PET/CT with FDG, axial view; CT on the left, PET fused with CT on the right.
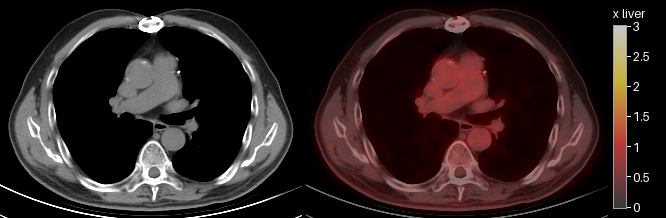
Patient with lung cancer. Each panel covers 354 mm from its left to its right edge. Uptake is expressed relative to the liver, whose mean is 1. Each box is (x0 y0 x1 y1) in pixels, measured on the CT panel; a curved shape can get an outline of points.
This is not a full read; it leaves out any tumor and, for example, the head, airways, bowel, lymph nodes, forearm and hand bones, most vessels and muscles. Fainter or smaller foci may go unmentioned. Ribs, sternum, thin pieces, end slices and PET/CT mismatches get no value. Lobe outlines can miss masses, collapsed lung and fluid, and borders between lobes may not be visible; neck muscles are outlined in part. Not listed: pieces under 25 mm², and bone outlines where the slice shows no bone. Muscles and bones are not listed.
The slice passes through the chest.
| Structure | Location | Uptake |
|---|---|---|
| left lower lobe | (173 125 240 181) | mean uptake 0.2 times the liver's |
| right lower lobe | (71 119 151 183) | mean uptake 0.2 times the liver's |
| left upper lobe | (157 27 251 141) | mean uptake 0.2 times the liver's |
| right upper lobe | (54 29 149 152) | mean uptake 0.2 times the liver's |
| aorta | (125 59 152 87) and (161 128 184 150) | mean uptake 0.8 times the liver's |
| pulmonary artery | (118 56 177 111) and (188 122 196 130) | mean uptake 0.8 times the liver's |